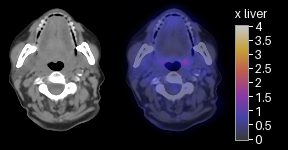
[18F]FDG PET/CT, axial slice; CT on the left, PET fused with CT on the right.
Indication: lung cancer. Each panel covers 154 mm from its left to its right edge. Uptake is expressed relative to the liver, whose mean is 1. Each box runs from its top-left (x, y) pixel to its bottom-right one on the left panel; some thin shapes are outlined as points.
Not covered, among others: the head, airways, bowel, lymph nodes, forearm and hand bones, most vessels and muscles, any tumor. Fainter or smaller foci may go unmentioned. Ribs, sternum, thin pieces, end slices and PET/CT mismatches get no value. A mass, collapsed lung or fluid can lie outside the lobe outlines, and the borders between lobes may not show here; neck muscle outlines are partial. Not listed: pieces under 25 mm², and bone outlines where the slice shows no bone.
Level of the upper cervical spine.
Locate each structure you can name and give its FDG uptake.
On this slice:
Cervical vertebrae (parts of two levels): (49, 72) to (63, 82) and (75, 77) to (78, 80) and (35, 78) to (40, 83) and (56, 83) to (75, 98) and (39, 85) to (46, 92) and (43, 89) to (57, 100)